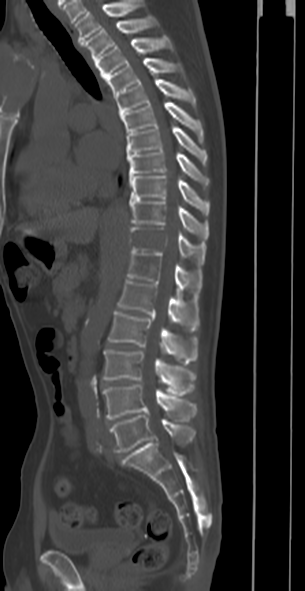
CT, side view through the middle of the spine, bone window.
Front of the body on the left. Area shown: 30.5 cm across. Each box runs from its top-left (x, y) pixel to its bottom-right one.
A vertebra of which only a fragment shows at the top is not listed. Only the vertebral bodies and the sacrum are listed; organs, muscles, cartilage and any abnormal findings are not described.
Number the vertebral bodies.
C7 at (66, 0) to (85, 17) (cut by the top edge). T1 at (76, 15) to (98, 36). T2 at (87, 32) to (112, 57). The T3 vertebra is at (97, 50) to (122, 77). T4: (108, 66) to (135, 90). The T5 vertebra is at (115, 87) to (145, 109). T6: (122, 108) to (155, 128). T7 at (130, 129) to (160, 151). T8 at (131, 152) to (164, 173). The T9 vertebra is at (133, 176) to (165, 196). The T10 vertebra is at (131, 197) to (164, 224). The T11 vertebra is at (139, 230) to (166, 254). T12 at (129, 253) to (160, 280). L1 at (120, 282) to (157, 311). L2 at (111, 316) to (149, 344). L3: (104, 350) to (144, 379). L4 at (104, 385) to (145, 417). L5 at (113, 415) to (152, 452). The sacrum and coccyx are at (122, 439) to (211, 581).